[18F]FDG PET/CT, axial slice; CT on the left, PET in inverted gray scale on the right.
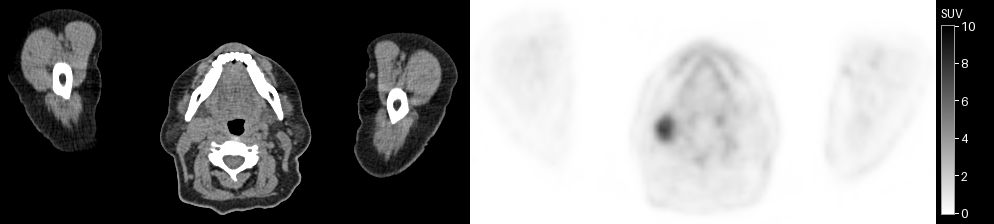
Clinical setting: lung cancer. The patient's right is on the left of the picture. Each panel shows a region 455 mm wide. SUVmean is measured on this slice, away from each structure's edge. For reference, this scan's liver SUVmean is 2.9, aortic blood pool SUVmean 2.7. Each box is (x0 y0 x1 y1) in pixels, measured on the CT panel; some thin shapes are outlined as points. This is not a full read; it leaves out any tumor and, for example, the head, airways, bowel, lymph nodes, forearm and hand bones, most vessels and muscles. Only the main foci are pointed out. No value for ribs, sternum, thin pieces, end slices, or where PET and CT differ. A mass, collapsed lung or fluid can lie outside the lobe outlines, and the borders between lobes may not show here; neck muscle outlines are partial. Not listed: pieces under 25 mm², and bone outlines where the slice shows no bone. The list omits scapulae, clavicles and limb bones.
Level of the upper cervical spine.
[{"structure": "cervical vertebra", "location": "(209 141 257 179)"}]
A focus of increased uptake lies at the level of the upper neck, right of the midline, in front of the spine, at (186 116 204 141); peak SUV 7.5 in this picture.